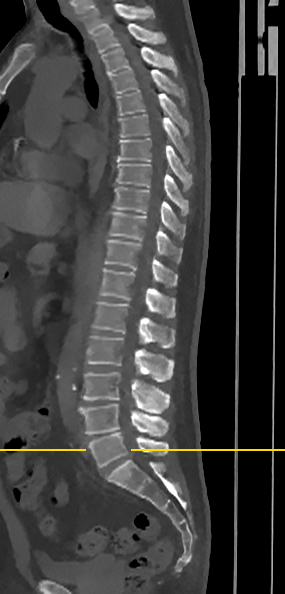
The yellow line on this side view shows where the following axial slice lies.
The slice is at L5.
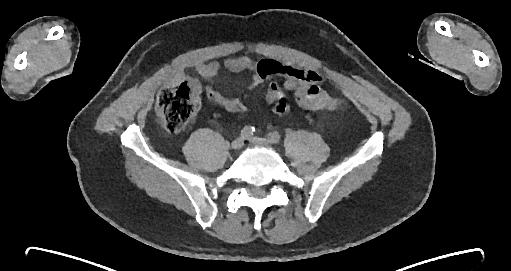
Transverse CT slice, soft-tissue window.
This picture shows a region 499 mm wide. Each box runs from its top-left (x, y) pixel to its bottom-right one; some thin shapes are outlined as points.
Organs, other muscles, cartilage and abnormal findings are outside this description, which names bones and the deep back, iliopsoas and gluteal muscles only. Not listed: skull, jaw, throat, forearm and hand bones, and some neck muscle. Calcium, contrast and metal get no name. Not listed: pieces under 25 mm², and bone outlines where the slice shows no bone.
Labeled structures:
L5 vertebra: (217, 148) to (302, 187) and outline (241, 188) (249, 197) (258, 200) (270, 196) (274, 188) (285, 204) (266, 207) (260, 214) (260, 227) (255, 229) (255, 213) (250, 206) (241, 204) (234, 212) (232, 210)
Left ilium: outline (375, 131) (382, 133) (382, 152) (341, 176) (323, 202) (320, 215) (311, 223) (304, 210) (315, 177) (353, 157)
Right ilium: outline (132, 123) (139, 127) (140, 135) (152, 153) (165, 160) (167, 165) (203, 180) (203, 187) (216, 207) (210, 226) (203, 229) (198, 223) (191, 199) (173, 176) (124, 146) (121, 134)
Sacrum: (212, 188) to (216, 196)
Left deep back muscles: (264, 208) to (305, 241)
Right deep back muscles: (215, 208) to (253, 241)
Left gluteus medius: outline (372, 159) (379, 160) (377, 172) (345, 198) (328, 206) (329, 196) (343, 177)
Right gluteus medius: outline (124, 151) (130, 151) (170, 177) (190, 200) (190, 212) (152, 195) (137, 184) (124, 166)
Left psoas: (284, 131) to (325, 172)
Right iliopsoas: (169, 130) to (228, 170)